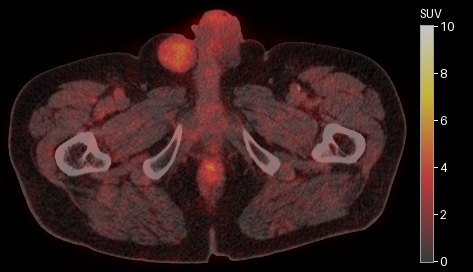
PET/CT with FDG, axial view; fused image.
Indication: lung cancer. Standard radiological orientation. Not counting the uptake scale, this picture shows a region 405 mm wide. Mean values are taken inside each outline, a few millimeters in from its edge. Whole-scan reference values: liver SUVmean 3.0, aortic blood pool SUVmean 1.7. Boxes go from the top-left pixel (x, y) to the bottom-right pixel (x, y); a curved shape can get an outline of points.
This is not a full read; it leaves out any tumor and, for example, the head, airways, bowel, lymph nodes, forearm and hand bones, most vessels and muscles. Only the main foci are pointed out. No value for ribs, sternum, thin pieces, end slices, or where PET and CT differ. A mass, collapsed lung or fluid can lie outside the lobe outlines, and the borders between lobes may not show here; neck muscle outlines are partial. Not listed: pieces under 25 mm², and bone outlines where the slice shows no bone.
Pelvic level.
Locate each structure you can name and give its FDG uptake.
Structures:
- Left gluteus maximus: (243, 174) to (356, 236); mean SUV 0.9
- Right gluteus maximus: (75, 188) to (182, 241); mean SUV 0.8
- Left ischiopubic ramus and ischium: outline (242, 128) (260, 148) (278, 158) (276, 171) (269, 174) (252, 159) (242, 136); mean SUV 0.8
- Right ischiopubic ramus and ischium: outline (179, 123) (181, 139) (173, 161) (161, 176) (152, 179) (145, 173) (143, 163) (169, 144); mean SUV 0.6
- Left femur: (312, 123) to (365, 163); mean SUV 0.9
- Right femur: (55, 132) to (110, 175); mean SUV 0.9
There is increased uptake outside the named organs at (174, 44) to (186, 64) and (207, 165) to (212, 168) (brightest of these: SUV up to 5.0 here).